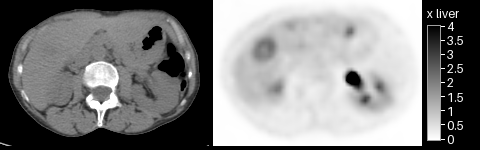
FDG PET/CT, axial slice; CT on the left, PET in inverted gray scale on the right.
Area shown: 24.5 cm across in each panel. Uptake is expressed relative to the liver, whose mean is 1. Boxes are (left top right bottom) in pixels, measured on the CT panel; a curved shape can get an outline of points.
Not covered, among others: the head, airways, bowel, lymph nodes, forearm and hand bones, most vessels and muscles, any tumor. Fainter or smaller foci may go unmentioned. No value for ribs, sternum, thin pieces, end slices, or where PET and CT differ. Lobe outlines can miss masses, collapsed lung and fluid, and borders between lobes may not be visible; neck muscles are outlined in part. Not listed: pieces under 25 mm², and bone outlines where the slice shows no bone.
Abdomen.
The left kidney is at (133 72 177 111), mean uptake 1.5 times the liver's. The right kidney is at (53 75 70 102). Liver, outline 82,15 93,15 100,19 138,15 153,21 153,24 138,39 127,39 117,33 109,34 106,29 95,30 84,47 63,63 51,102 43,108 36,107 22,83 23,62 27,53 45,27, here 1.0 times the whole liver's mean outside the focus. The pancreas is at outline 99,35 107,35 114,42 126,44 143,66 127,64 111,42 94,41. The stomach is at (132 26 165 62), mean uptake 0.6 times the liver's; within 1 cm of its outline or inside it: peak uptake 2.3 times the liver's mean. Aorta: (91 45 106 59). The inferior vena cava is at (75 49 90 65). Left deep back muscles (106 104 149 130): mean uptake 0.3 times the liver's. Right deep back muscles (49 108 95 133): mean uptake 0.3 times the liver's. Left psoas at (119 68 130 93). The right psoas is at (72 75 81 98). The vertebrae (parts of two levels) are at (86 62 120 106) and (86 95 91 102) and outline 108,100 114,105 104,111 101,125 98,125 98,112 95,108 90,106 90,102 96,101 101,105. Right ribs: (18 66 21 72) and (22 91 27 100).
Increased uptake in or close to the left kidney lies at (132 70 149 90), (147 95 156 103) and (163 82 169 90); brightest of these: peak above 4 times the liver's mean, the top of the scale.
Focal uptake over the liver, at (45 40 60 56): peak uptake 2.3 times the liver's mean.